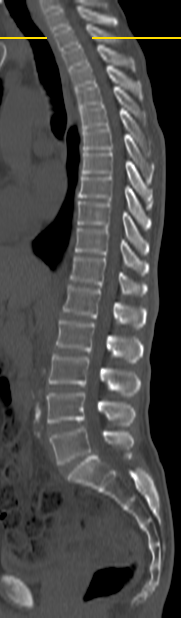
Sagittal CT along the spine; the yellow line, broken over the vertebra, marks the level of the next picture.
The slice is at T2.
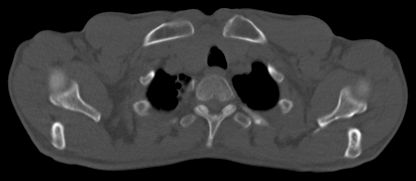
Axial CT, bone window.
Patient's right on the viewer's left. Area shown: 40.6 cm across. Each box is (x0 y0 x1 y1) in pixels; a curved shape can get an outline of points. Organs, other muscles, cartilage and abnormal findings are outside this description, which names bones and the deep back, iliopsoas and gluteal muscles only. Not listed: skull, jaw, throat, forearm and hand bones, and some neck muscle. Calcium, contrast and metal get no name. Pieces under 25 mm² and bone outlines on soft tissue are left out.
| Structure | Location |
|---|---|
| T2 vertebra | (196 76 232 101) and outline 196,106 199,109 206,109 209,114 220,114 222,111 234,109 218,123 209,145 207,144 210,133 209,122 204,116 195,112 |
| part of T3 | (235 113 249 127) and (181 116 194 125) and (222 105 235 110) and (198 105 208 110) |
| left 1st rib | (269 65 283 82) |
| left 2nd rib | (278 99 292 113) |
| left 3rd rib | (242 106 264 124) |
| right 1st rib | (139 71 154 85) |
| right 2nd rib | (133 100 149 115) |
| left clavicle | (223 15 265 43) |
| right clavicle | (144 18 193 45) |
| left humerus | (357 82 368 94) |
| right humerus | (49 70 67 90) |
| left scapula | (315 85 367 158) |
| right scapula | (49 78 99 121) and (51 121 65 149) |
| left deep back muscles | (218 120 244 144) |
| right deep back muscles | (178 119 206 142) |